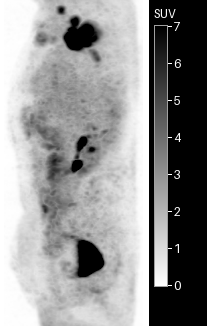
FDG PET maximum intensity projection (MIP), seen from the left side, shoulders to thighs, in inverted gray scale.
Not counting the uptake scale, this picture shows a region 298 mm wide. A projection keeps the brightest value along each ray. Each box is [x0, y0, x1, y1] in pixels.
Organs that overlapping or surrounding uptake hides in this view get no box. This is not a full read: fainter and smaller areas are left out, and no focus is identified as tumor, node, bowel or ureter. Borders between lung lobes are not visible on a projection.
| Structure | Location | Uptake |
|---|---|---|
| liver | [29, 78, 118, 161] | around SUV 2.8 as projected |
| bladder | [46, 236, 104, 284] | peak above the display maximum of SUV 7 |
| kidney region | [64, 116, 106, 185] | peak above the display maximum of SUV 7 |
Increased uptake at the level of the chest covers [62, 14, 102, 54] (peak above the display maximum of SUV 7). There is a focus of increased uptake at the level of the lower neck or upper chest (peak above the display maximum of SUV 7), at [55, 5, 65, 15]. A focus of increased uptake lies at the level of the chest, at [86, 48, 101, 63]; SUV up to 5.2 here. Focal uptake at the level of the chest, at [35, 31, 49, 45]: SUV up to 4.7 here. There is a focus of increased uptake at the level of the chest (SUV up to 3.8 here), at [49, 35, 56, 44].
Further areas of uptake project over the abdomen or pelvis at [45, 153, 68, 188], [35, 124, 58, 144], [44, 142, 61, 150], [41, 203, 52, 213], [49, 206, 58, 218] and [60, 233, 78, 239]; highest among them: SUV up to 6.4 here.